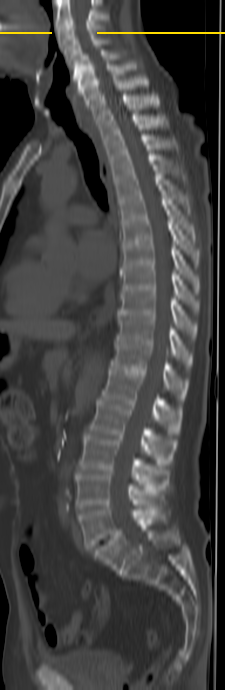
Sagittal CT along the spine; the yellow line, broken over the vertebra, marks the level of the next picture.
The line crosses the C3 vertebral body.
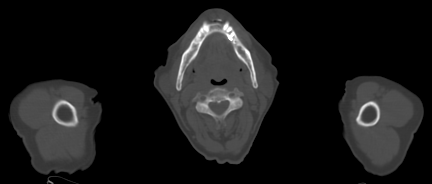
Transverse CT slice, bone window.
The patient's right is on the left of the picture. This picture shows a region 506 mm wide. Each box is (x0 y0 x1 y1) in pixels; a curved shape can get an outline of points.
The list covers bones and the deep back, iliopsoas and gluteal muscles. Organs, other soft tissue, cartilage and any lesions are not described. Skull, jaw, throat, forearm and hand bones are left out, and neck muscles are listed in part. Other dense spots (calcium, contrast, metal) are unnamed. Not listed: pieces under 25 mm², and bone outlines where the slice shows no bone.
| Structure | Location |
|---|---|
| C3 | (193 88 242 121) |
| left humerus | (356 100 380 126) |
| right humerus | (51 99 77 126) |